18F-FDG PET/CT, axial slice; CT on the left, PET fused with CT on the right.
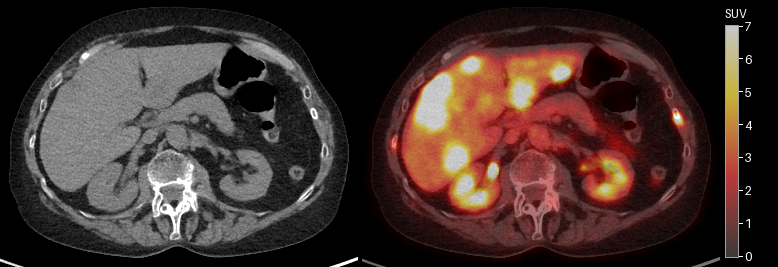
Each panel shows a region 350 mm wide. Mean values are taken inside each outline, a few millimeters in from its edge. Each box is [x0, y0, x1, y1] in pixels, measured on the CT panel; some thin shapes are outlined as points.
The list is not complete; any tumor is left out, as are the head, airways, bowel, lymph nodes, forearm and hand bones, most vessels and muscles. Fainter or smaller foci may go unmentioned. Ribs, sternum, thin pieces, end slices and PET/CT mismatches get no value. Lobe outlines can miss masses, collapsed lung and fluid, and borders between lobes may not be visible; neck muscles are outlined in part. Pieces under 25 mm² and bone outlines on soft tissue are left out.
Abdomen.
| Structure | Location | Uptake |
|---|---|---|
| left kidney | [220, 150, 271, 199] | SUVmean 3.9, above the liver |
| right kidney | [86, 164, 137, 210] | SUVmean 6.3, well above the liver |
| liver | outline 215,42 230,45 217,66 210,72 205,62 192,62 184,73 191,83 181,87 174,99 171,98 173,83 167,74 149,75 146,94 143,95 145,100 139,101 145,106 133,118 119,124 121,128 137,127 140,130 136,143 127,152 103,166 108,156 105,145 87,136 79,144 78,162 90,179 76,190 64,190 49,178 41,161 40,134 55,96 50,120 65,134 79,132 87,123 88,108 97,109 101,105 101,100 93,96 91,73 78,70 97,57 121,48 | SUVmean 3.0 |
| pancreas | [161, 93, 234, 135] | SUVmean 1.9, below the liver |
| stomach | [212, 45, 267, 96] | SUVmean 0.5; in or next to it: peak above SUV 7, the top of the scale |
| aorta | [166, 125, 188, 147] | SUVmean 2.6, similar to the liver |
| inferior vena cava | [141, 128, 157, 143] | - |
| left deep back muscles | [183, 207, 248, 244] | SUVmean 0.8 |
| right deep back muscles | [99, 216, 169, 244] | SUVmean 0.8 |
| left psoas | [196, 166, 209, 192] | - |
| right psoas | [139, 171, 148, 198] | - |
| vertebrae (parts of two levels) | [148, 150, 197, 216] and outline 183,200 188,204 188,209 179,218 179,237 171,239 170,236 174,230 173,221 167,213 161,212 160,208 166,204 174,210 | SUVmean 1.6 |
| right ribs | [40, 100, 45, 110] and [29, 136, 34, 147] and [41, 179, 51, 196] | - |
| left ribs | [303, 87, 310, 98] and [311, 108, 317, 118] and [321, 144, 328, 157] and [299, 187, 313, 201] | - |
Increased uptake in or close to the left kidney lies at [236, 183, 250, 195] and [241, 160, 263, 182]; brightest of these: peak SUV 6.8 in this picture. Increased uptake in or close to the right kidney lies at [92, 173, 126, 205] and [125, 163, 136, 179]; highest among them: peak above SUV 7, the top of the scale.
There is a focus of increased uptake at the edge of a left rib (peak above SUV 7, the top of the scale), at [311, 114, 319, 124].
There is also increased uptake at [52, 72, 90, 132], [81, 142, 106, 174], [148, 77, 172, 109], [97, 57, 118, 73] and [188, 63, 204, 81] (brightest of these: peak above SUV 7, the top of the scale).